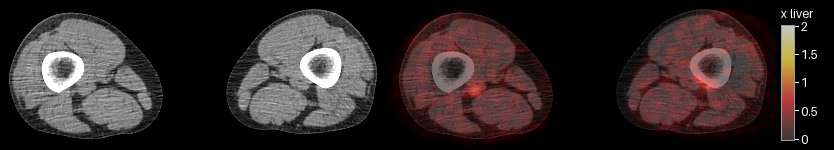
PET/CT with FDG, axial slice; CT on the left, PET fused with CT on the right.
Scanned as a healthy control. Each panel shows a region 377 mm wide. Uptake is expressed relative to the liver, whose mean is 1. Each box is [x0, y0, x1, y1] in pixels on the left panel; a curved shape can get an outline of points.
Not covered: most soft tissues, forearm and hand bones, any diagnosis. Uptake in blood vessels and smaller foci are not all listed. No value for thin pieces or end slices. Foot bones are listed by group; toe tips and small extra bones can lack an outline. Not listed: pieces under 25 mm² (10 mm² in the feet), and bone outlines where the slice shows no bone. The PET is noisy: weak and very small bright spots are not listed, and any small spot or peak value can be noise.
Thighs.
| Structure | Location | Uptake |
|---|---|---|
| left femur | [300, 48, 341, 88] | about 0.2 x liver |
| right femur | [42, 51, 83, 92] | about 0.1 x liver |